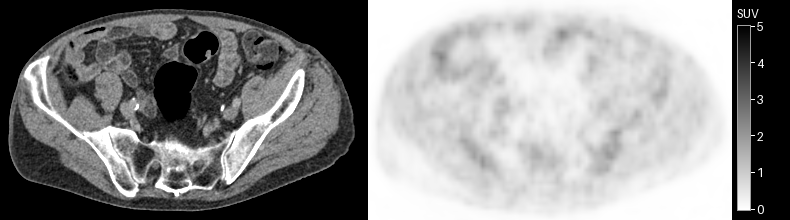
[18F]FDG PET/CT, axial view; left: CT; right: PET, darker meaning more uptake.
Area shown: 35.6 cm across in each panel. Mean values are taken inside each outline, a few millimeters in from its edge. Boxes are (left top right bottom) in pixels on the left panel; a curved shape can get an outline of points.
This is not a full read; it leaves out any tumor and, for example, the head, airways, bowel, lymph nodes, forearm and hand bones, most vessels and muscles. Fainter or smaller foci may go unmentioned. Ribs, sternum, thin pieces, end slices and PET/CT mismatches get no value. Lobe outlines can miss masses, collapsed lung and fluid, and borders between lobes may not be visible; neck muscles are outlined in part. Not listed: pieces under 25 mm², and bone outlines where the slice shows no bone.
The slice passes through the pelvis.
On this slice:
- Left iliac artery: (233 96 239 106)
- Right iliac artery: (129 98 139 109)
- Left iliac vein: (223 105 238 120)
- Right iliac vein: (120 102 133 117)
- Left deep back muscles: (189 192 205 198)
- Right deep back muscles: (142 185 167 197)
- Left gluteus maximus: outline 308,142 319,144 309,157 277,167 248,188 228,194 229,189 260,162 292,152; SUVmean 0.7
- Right gluteus maximus: outline 59,155 95,168 110,182 112,191 99,188 84,175 63,164; SUVmean 0.8
- Left gluteus medius: outline 323,76 329,79 336,98 332,129 315,140 302,141 257,157 286,128 313,111 319,100; SUVmean 0.8
- Right gluteus medius: outline 22,101 28,102 69,138 93,150 101,159 102,166 91,166 34,137 23,121; SUVmean 0.8
- Left gluteus minimus: outline 314,72 322,78 309,111 295,123 271,134 273,128 299,104 306,79; SUVmean 0.7
- Left iliopsoas: (240 55 302 117); SUVmean 0.8
- Right iliopsoas: (49 73 121 127); SUVmean 0.9
- Left ilium: outline 297,70 304,72 304,81 293,111 270,128 242,171 226,183 225,155 237,130 249,119 269,110; SUVmean 1.3
- Right ilium: outline 46,55 45,80 51,103 77,128 98,132 110,127 108,138 135,182 135,195 123,194 96,150 43,111 32,98 31,84 25,77 26,68; SUVmean 1.2
- Sacrum: (109 128 233 195); SUVmean 0.8